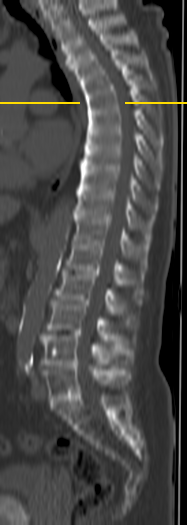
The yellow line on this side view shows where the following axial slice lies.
The line runs through the body of T6.
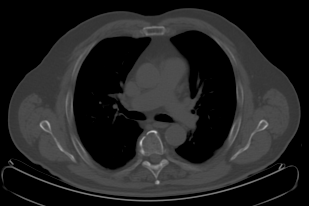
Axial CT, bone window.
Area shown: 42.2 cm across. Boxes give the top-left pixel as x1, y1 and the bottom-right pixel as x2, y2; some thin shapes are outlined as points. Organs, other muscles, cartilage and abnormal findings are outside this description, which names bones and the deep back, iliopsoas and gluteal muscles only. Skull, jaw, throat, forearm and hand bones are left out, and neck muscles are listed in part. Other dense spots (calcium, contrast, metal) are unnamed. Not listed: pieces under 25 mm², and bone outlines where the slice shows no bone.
[{"structure": "T6", "location": "x1=140 y1=130 x2=163 y2=155 and outline 165,160 168,162 167,164 161,168 156,177 142,164 145,163 157,165"}, {"structure": "left rib 4", "location": "x1=214 y1=38 x2=235 y2=63"}, {"structure": "left rib 5", "location": "x1=237 y1=85 x2=242 y2=103"}, {"structure": "left rib 6", "location": "x1=228 y1=120 x2=240 y2=146"}, {"structure": "right rib 4", "location": "outline 91,44 93,44 81,62 74,77 72,74 79,57"}, {"structure": "right rib 5", "location": "x1=66 y1=94 x2=72 y2=121"}, {"structure": "right rib 6", "location": "x1=72 y1=139 x2=88 y2=163"}, {"structure": "right rib 7", "location": "x1=135 y1=160 x2=140 y2=165"}, {"structure": "sternum", "location": "x1=143 y1=26 x2=164 y2=35"}, {"structure": "left scapula", "location": "outline 261,120 265,120 267,125 263,129 256,131 251,136 247,148 231,158 247,144 252,132"}, {"structure": "right scapula", "location": "outline 44,120 49,123 52,134 61,147 69,153 74,160 62,151 58,147 52,135 40,126 40,123"}, {"structure": "left paraspinal muscles", "location": "x1=160 y1=167 x2=183 y2=180"}, {"structure": "right paraspinal muscles", "location": "x1=130 y1=169 x2=152 y2=182"}]